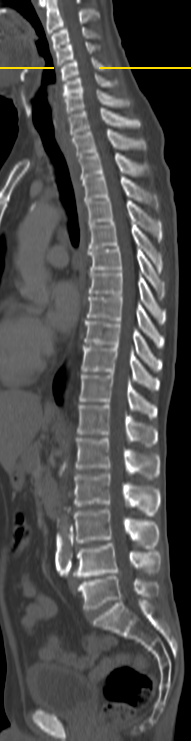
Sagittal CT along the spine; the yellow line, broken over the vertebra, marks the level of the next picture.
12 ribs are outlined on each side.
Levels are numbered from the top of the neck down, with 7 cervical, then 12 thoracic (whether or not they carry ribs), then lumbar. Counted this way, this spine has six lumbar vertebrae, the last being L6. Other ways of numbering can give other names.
Level: C5.
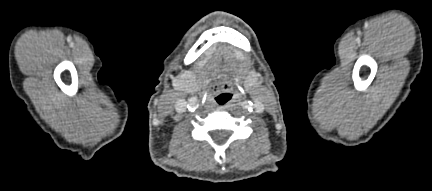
Axial CT, soft-tissue window.
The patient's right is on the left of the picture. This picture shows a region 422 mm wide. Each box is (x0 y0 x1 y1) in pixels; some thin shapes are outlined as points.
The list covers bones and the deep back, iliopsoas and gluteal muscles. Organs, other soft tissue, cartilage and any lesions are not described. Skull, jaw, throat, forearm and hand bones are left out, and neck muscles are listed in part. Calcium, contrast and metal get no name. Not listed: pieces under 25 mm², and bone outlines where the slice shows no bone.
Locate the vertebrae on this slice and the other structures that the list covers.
Anatomy:
C5 vertebra: outline 212,113 227,113 245,121 250,119 250,123 245,125 250,128 250,134 232,140 224,150 224,158 218,156 221,163 214,158 216,150 207,140 193,137 194,125 191,122 202,127 205,122 197,120 196,116 204,119
Left humerus: (352 55 376 91)
Right humerus: (54 61 77 96)
Left deep back muscles (part): (231 153 237 158)